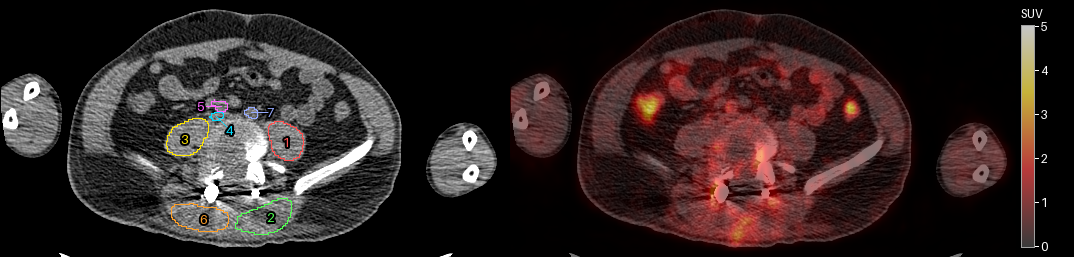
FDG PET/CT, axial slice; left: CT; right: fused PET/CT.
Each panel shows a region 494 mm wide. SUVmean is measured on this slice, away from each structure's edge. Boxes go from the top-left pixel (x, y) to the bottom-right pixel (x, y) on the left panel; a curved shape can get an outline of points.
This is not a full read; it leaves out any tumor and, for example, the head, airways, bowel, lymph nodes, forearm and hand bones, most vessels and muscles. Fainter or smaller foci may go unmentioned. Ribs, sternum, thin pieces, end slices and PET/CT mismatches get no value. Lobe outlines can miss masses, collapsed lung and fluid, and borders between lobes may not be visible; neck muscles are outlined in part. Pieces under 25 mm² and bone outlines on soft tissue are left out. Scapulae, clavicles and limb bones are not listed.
Lower abdomen, at the iliac crests.
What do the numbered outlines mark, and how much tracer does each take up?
1: left psoas, SUVmean about 0.7
2: left deep back muscles, SUVmean about 1.0
3: right psoas, SUVmean about 0.7
4: right iliac vein
5: right iliac artery
6: right deep back muscles, SUVmean about 1.0
7: left iliac artery
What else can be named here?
Left iliac vein: (224, 113) to (240, 118)
Left hip bone: outline (370, 138) (372, 147) (360, 159) (296, 194) (296, 181) (341, 160); SUVmean about 0.6
Right hip bone: (132, 155) to (157, 171)
Vertebrae (parts of two levels): (233, 135) to (266, 182) and (267, 163) to (284, 171) and (215, 171) to (221, 177) and (247, 172) to (257, 180)